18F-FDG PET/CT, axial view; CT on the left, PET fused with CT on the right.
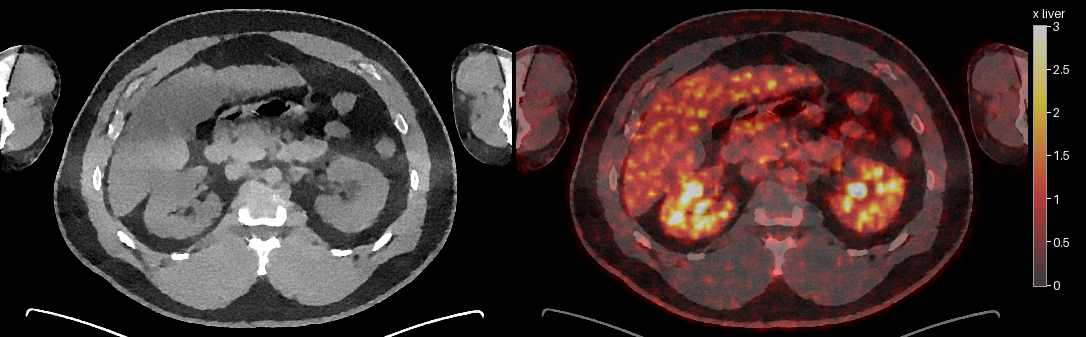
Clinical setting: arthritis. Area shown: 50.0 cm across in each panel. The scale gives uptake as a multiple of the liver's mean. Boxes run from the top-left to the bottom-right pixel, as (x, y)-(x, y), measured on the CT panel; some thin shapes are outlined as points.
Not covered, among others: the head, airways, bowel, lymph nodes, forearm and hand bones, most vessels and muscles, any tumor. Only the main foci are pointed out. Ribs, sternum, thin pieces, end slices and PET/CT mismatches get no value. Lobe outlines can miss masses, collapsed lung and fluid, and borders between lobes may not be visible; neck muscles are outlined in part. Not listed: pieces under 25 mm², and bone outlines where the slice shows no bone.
The slice passes through the abdomen.
Gallbladder: (178, 123)-(192, 136). The left kidney is at (316, 155)-(389, 231), mean uptake 1.6 times the liver's. Right kidney (144, 166)-(220, 237): mean uptake 2.0 times the liver's. The liver is at (147, 63)-(304, 125) and (107, 129)-(188, 214), here 1.0 times the whole liver's mean. Pancreas (229, 125)-(271, 161): mean uptake 0.8 times the liver's. Stomach, (224, 97)-(304, 128), mean uptake 0.7 times the liver's. Aorta (262, 168)-(281, 184): mean uptake 0.8 times the liver's. Inferior vena cava, (224, 162)-(249, 179), mean uptake 0.6 times the liver's. Left deep back muscles, (271, 243)-(359, 302), mean uptake 0.2 times the liver's. Right deep back muscles (155, 244)-(256, 305): mean uptake 0.2 times the liver's. Left psoas at (291, 207)-(303, 228). Right psoas, (221, 206)-(237, 229), mean uptake 0.2 times the liver's. The left humerus is at (499, 79)-(511, 142). Right humerus: (0, 99)-(13, 147). Vertebra, (253, 214)-(286, 225) and (249, 238)-(280, 274), mean uptake 0.4 times the liver's. Right ribs: (107, 126)-(119, 138) and (94, 169)-(100, 189) and (118, 232)-(134, 248) and (172, 253)-(188, 259). Left ribs: (395, 115)-(407, 132) and (412, 172)-(417, 189) and (372, 233)-(390, 249) and (331, 250)-(350, 255).
On PET there is increased uptake at (327, 183)-(350, 211), (349, 167)-(365, 178) and (360, 180)-(382, 193), in or next to the left kidney (brightest of these: peak above 3 times the liver's mean, the top of the scale). Increased uptake in or close to the right kidney lies at (151, 181)-(186, 227), (177, 200)-(199, 229) and (202, 211)-(211, 217); highest among them: peak above 3 times the liver's mean, the top of the scale.